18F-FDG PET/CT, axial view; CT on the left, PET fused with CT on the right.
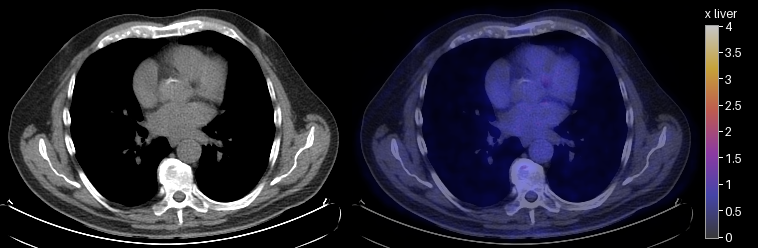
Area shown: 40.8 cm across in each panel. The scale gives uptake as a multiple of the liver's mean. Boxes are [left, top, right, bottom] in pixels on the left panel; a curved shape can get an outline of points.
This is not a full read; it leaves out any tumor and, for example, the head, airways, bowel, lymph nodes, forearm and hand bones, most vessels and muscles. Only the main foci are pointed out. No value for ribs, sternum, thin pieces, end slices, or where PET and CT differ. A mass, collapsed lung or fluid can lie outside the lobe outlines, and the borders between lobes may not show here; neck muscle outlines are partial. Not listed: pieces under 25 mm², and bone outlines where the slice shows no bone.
Chest.
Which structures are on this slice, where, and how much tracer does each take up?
| Structure | Location | Uptake |
|---|---|---|
| left lower lobe | [195, 126, 274, 201] | mean uptake 0.3 times the liver's |
| right lower lobe | [74, 128, 170, 206] | mean uptake 0.3 times the liver's |
| right middle lobe | [70, 39, 165, 138] | mean uptake 0.2 times the liver's |
| left upper lobe | [180, 30, 274, 128] | mean uptake 0.3 times the liver's |
| right upper lobe | [94, 39, 123, 55] | - |
| myocardium | [190, 62, 226, 103] | - |
| left atrium | [153, 103, 204, 135] | mean uptake 0.8 times the liver's |
| right atrium | [132, 64, 156, 107] | mean uptake 0.7 times the liver's |
| right ventricle | [151, 47, 207, 82] | mean uptake 0.7 times the liver's |
| aorta | [176, 139, 201, 163] and [159, 82, 179, 100] | mean uptake 0.7 times the liver's |
| left deep back muscles | [184, 209, 214, 223] | mean uptake 0.3 times the liver's |
| right deep back muscles | [141, 210, 176, 225] | mean uptake 0.3 times the liver's |
| left scapula | outline 312,128 312,143 298,154 295,166 292,170 271,184 273,180 286,174 291,169 296,154 305,144 | - |
| right scapula | [39, 140, 78, 186] | - |
| sternum | [152, 23, 182, 37] | - |
| vertebrae (parts of two levels) | [153, 160, 206, 214] and [178, 210, 181, 223] | - |
| right ribs | [68, 75, 74, 97] and [63, 109, 70, 125] and [65, 137, 74, 155] and outline 80,173 84,175 95,191 103,198 104,202 114,210 106,207 91,193 83,182 and [160, 189, 164, 195] | - |
| left ribs | [230, 31, 243, 42] and [267, 79, 274, 98] and [274, 109, 280, 125] and [269, 140, 279, 164] and outline 261,185 259,192 247,205 234,209 217,210 207,207 193,193 195,186 210,200 229,203 241,200 | - |